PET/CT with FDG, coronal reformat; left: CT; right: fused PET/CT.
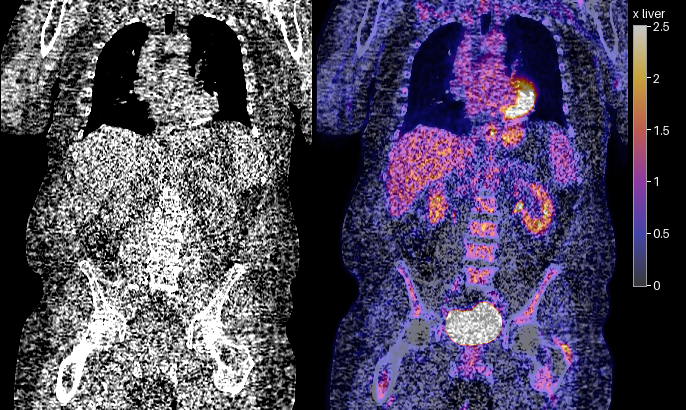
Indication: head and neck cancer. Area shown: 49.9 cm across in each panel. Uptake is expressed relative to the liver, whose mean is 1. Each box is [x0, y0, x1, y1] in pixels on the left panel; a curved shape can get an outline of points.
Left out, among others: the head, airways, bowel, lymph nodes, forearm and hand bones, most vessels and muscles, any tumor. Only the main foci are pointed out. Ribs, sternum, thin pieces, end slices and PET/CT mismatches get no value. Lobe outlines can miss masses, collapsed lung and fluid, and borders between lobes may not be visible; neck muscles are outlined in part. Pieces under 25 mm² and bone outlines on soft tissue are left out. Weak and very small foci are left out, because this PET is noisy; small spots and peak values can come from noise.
The plane lies in the middle of the trunk.
| Structure | Location | Uptake |
|---|---|---|
| left adrenal gland | [185, 165, 192, 173] | - |
| urinary bladder | [132, 319, 175, 337] | peak above 2.5 times the liver's mean, the top of the scale |
| left kidney | [194, 179, 234, 232] | mean uptake 1.5 times the liver's |
| right kidney | [108, 187, 131, 224] | mean uptake 1.5 times the liver's |
| liver | [73, 127, 146, 223] and [152, 145, 158, 157] | here 1.1 times the whole liver's mean |
| left lower lobe | [212, 110, 249, 128] | mean uptake 0.2 times the liver's |
| right lower lobe | outline 143,108 146,114 144,122 153,127 150,134 145,134 142,137 140,134 135,134 118,126 100,126 85,137 82,137 85,127 100,126 110,120 130,116 | mean uptake 0.4 times the liver's |
| right middle lobe | [86, 86, 143, 126] | mean uptake 0.3 times the liver's |
| left upper lobe | [186, 16, 244, 112] | mean uptake 0.3 times the liver's |
| right upper lobe | [91, 23, 146, 97] | mean uptake 0.2 times the liver's |
| pancreas | [194, 161, 219, 178] | mean uptake 0.6 times the liver's |
| spleen | [232, 130, 257, 189] | mean uptake 0.9 times the liver's |
| stomach | [180, 129, 209, 153] | mean uptake 1.2 times the liver's |
| myocardium | [182, 91, 218, 122] | above 2.5 times the liver's mean, the top of the scale |
| left atrium | [152, 82, 195, 115] | mean uptake 1.0 times the liver's |
| left ventricle | [183, 97, 206, 115] | mean uptake 1.9 times the liver's |
| aorta | [165, 146, 181, 186] and [166, 38, 189, 53] | mean uptake 0.9 times the liver's |
| left iliac artery | [183, 296, 187, 304] | - |
| right iliac artery | [132, 284, 138, 293] | - |
| right external iliac artery | [127, 303, 130, 306] | - |
| left external iliac vein | [180, 305, 189, 320] | mean uptake 1.2 times the liver's |
| left iliac vein | [169, 290, 182, 299] | - |
| right external iliac vein | [127, 307, 134, 318] | - |
| right iliac vein | [138, 274, 145, 283] | - |
| inferior vena cava | [138, 141, 153, 179] and [152, 117, 157, 121] | - |
| pulmonary artery | [152, 60, 187, 82] | mean uptake 1.0 times the liver's |
| left gluteus medius | [235, 275, 256, 337] | mean uptake 0.3 times the liver's |
| right gluteus medius | [51, 274, 78, 330] | mean uptake 0.3 times the liver's |
| left gluteus minimus | [222, 290, 238, 340] | mean uptake 0.3 times the liver's |
| right gluteus minimus | [78, 275, 90, 318] | mean uptake 0.2 times the liver's |
| left iliopsoas | outline 185,206 192,214 203,243 204,257 201,283 214,283 219,279 224,269 230,268 228,279 224,286 196,314 191,312 190,296 186,292 181,273 183,264 182,246 185,239 183,230 186,217 | mean uptake 0.2 times the liver's |
| right iliopsoas | outline 147,204 150,206 150,230 145,263 126,297 123,308 120,311 116,311 108,305 92,268 95,266 100,269 110,281 116,279 118,256 123,239 131,224 135,222 141,213 143,206 | mean uptake 0.2 times the liver's |
| left ilium and acetabulum | outline 235,264 243,266 244,270 225,294 220,307 218,317 221,330 214,330 208,327 200,333 194,334 192,346 188,349 186,335 191,321 225,286 232,266 | mean uptake 0.8 times the liver's |
| left inferior pubic (ischiopubic) ramus | [167, 363, 176, 380] | mean uptake 0.8 times the liver's |
| right ilium and acetabulum | outline 80,261 87,261 107,305 116,312 121,313 125,319 125,337 123,340 119,340 117,330 114,330 106,323 98,323 94,320 95,307 90,281 80,270 | mean uptake 0.7 times the liver's |
| right inferior pubic (ischiopubic) ramus | [133, 362, 140, 375] | - |
| left femur | [196, 327, 253, 396] | mean uptake 0.4 times the liver's |
| right femur | outline 91,321 110,322 114,327 114,339 111,343 102,342 87,354 75,391 68,402 63,405 59,402 55,393 60,363 79,343 | mean uptake 0.4 times the liver's |
| left humerus | [269, 0, 301, 62] | mean uptake 0.2 times the liver's |
| right humerus | [40, 0, 71, 56] | mean uptake 0.3 times the liver's |
| left scapula | [248, 0, 267, 8] | - |
| vertebrae (parts of four levels) | [155, 196, 178, 213] and [151, 220, 180, 238] and [149, 242, 179, 261] and [147, 265, 179, 287] | mean uptake 1.2 times the liver's |
| right ribs | [126, 19, 137, 24] and [108, 29, 115, 33] and [97, 42, 103, 47] and [92, 56, 96, 62] and [88, 72, 93, 77] and [86, 88, 91, 96] and [85, 105, 90, 115] and [78, 130, 81, 138] and [73, 152, 76, 159] and [66, 173, 68, 178] | - |
| left ribs | [205, 13, 215, 17] and [227, 20, 233, 24] and [238, 35, 242, 40] and [241, 48, 246, 53] and [243, 63, 248, 69] and [246, 82, 251, 91] and [247, 102, 251, 112] and [253, 126, 257, 135] and [258, 152, 262, 160] and [262, 177, 264, 182] | - |
On PET there is increased uptake at [129, 303, 184, 345], in or next to the urinary bladder (peak above 2.5 times the liver's mean, the top of the scale). Increased uptake in or close to the left kidney lies at [199, 202, 206, 210], [220, 221, 224, 229] and [227, 209, 231, 217]; highest among them: peak above 2.5 times the liver's mean, the top of the scale. The bladder's uptake reaches beyond its CT outline.